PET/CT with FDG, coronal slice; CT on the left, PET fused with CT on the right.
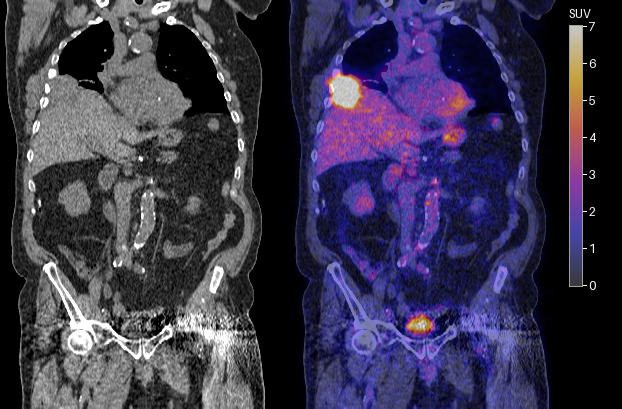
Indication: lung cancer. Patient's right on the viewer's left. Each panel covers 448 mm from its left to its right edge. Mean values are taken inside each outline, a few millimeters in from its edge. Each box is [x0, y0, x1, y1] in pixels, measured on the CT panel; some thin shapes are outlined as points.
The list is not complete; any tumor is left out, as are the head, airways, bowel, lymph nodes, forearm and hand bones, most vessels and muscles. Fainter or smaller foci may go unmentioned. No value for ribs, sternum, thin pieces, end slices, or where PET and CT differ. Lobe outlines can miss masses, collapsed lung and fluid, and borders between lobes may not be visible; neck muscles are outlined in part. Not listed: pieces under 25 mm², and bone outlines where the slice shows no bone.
The plane lies in the middle of the trunk.
| Structure | Location | Uptake |
|---|---|---|
| urinary bladder | [121, 319, 146, 337] | peak above SUV 7, the top of the scale |
| left kidney | [184, 195, 200, 213] | - |
| right kidney | [58, 180, 89, 215] | SUVmean 2.2, below the liver |
| liver | [32, 90, 163, 173] | SUVmean 2.8 |
| left lower lobe | [187, 98, 228, 112] | - |
| right lower lobe | [98, 90, 102, 93] | - |
| right middle lobe | outline 59,68 93,71 97,79 96,82 100,84 101,89 97,91 81,83 94,84 95,81 91,78 78,78 69,72 59,72 | - |
| left upper lobe | [156, 24, 223, 100] | SUVmean 0.5, well below the liver |
| right upper lobe | [58, 23, 113, 72] | SUVmean 0.5, well below the liver |
| pancreas | [161, 152, 176, 162] | SUVmean 1.6, below the liver |
| stomach | [157, 128, 182, 147] | SUVmean 3.6; in or next to it: peak SUV 6.1 in this picture |
| left thyroid lobe | [138, 6, 146, 16] | - |
| right thyroid lobe | [124, 0, 137, 12] | SUVmean 1.4, below the liver |
| myocardium | outline 161,79 177,84 187,101 187,108 181,114 181,117 168,125 157,125 149,119 149,116 155,116 156,118 167,116 177,106 177,98 168,87 154,85 156,81 | SUVmean 2.3, below the liver |
| left atrium | [119, 79, 152, 113] | SUVmean 2.2, below the liver |
| right atrium | [112, 94, 137, 117] | SUVmean 1.9, below the liver |
| left ventricle | [149, 86, 177, 117] | SUVmean 3.1, similar to the liver |
| aorta | [134, 188, 154, 245] and [131, 34, 149, 50] | SUVmean 2.1, below the liver |
| left iliac artery | [134, 263, 144, 273] | - |
| left external iliac or femoral artery | [177, 304, 183, 312] | - |
| right iliac artery | [112, 257, 121, 267] | - |
| right external iliac artery | [101, 308, 106, 312] | - |
| left common iliac vein | [123, 253, 132, 269] | - |
| right common iliac vein | [116, 248, 123, 258] | - |
| right external iliac or femoral vein | [102, 311, 108, 320] | - |
| inferior vena cava | [114, 178, 130, 241] and [120, 114, 138, 128] and [124, 169, 129, 173] | SUVmean 2.1, below the liver |
| portal and splenic vein | outline 98,150 107,150 111,154 114,154 115,156 118,156 121,159 124,159 125,162 117,162 114,158 108,157 104,153 100,153 and [156, 158, 160, 160] | - |
| pulmonary artery | [116, 54, 152, 74] | SUVmean 2.1, below the liver |
| right gluteus medius | [35, 278, 52, 335] | SUVmean 0.9 |
| right gluteus minimus | [51, 285, 64, 335] | SUVmean 1.0 |
| left iliopsoas | [185, 268, 214, 318] | SUVmean 1.0 |
| right iliopsoas | [60, 274, 100, 320] and [65, 358, 81, 378] | SUVmean 0.9 |
| left pubic bone | [142, 325, 173, 359] | SUVmean 1.4 |
| left ilium | [210, 265, 222, 292] and [201, 298, 203, 303] | SUVmean 1.5 |
| left hip bone | [177, 321, 188, 329] and [189, 321, 191, 325] | - |
| right ilium, acetabulum and pubic bone | outline 49,261 55,263 56,273 60,282 81,314 88,321 107,323 112,330 126,340 139,341 139,357 135,359 116,340 98,344 91,333 88,335 81,329 72,329 70,327 70,315 65,309 61,295 47,272 43,269 43,266 | SUVmean 1.2 |
| left clavicle | [152, 2, 169, 14] | SUVmean 0.7 |
| right clavicle | [97, 0, 107, 7] | - |
| right femur | [67, 328, 91, 354] | SUVmean 1.0 |
| vertebra | [122, 246, 124, 249] | - |
| right ribs | [88, 17, 100, 23] and [72, 32, 79, 37] and [59, 41, 66, 48] and [51, 54, 57, 63] and [49, 69, 55, 78] and [45, 84, 49, 93] and [40, 98, 47, 106] and [33, 122, 38, 132] and [27, 150, 32, 160] and [28, 180, 34, 188] and [32, 208, 34, 213] | - |
| left ribs | [166, 17, 176, 23] and [192, 30, 197, 35] and [202, 41, 209, 48] and [208, 53, 216, 63] and [216, 73, 223, 82] and [224, 92, 229, 100] and [230, 111, 238, 121] and [238, 139, 242, 151] and [235, 167, 239, 177] | - |
There is also increased uptake at [42, 73, 78, 110] (peak above SUV 7, the top of the scale).